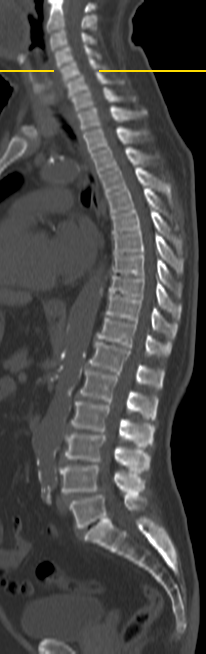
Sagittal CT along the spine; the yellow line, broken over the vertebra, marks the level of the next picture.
The slice is at C5.
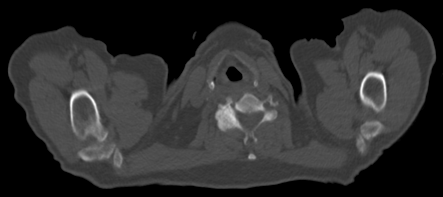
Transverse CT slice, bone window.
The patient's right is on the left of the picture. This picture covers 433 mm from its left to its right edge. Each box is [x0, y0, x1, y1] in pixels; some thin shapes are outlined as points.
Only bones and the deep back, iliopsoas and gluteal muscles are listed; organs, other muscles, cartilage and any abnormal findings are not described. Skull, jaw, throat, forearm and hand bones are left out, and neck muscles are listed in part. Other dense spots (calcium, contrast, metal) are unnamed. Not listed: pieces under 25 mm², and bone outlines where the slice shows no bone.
Structures:
- C5 vertebra: outline 246,93 259,101 271,95 271,100 277,104 272,106 269,101 262,104 266,112 275,110 275,118 258,124 265,111 241,112 235,109 234,114 226,111 225,120 229,127 223,131 215,117 218,105 225,105 228,96 232,101 229,106 234,110 235,102
- Part of C6: [226, 112, 240, 127]
- Left clavicle: [356, 134, 365, 153]
- Right clavicle: [113, 147, 123, 167]
- Left humerus: [359, 71, 387, 114]
- Right humerus: [70, 89, 108, 141]
- Left scapula: [360, 120, 386, 140]
- Right scapula: [78, 139, 115, 161]
- Left deep back muscles (part): [258, 128, 274, 149]
- Right deep back muscles (part): [213, 138, 237, 152]